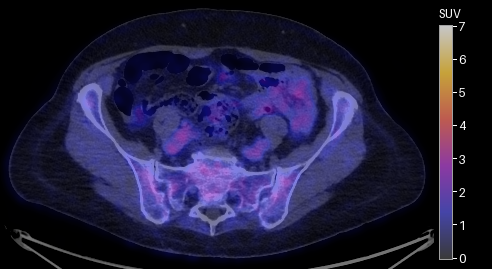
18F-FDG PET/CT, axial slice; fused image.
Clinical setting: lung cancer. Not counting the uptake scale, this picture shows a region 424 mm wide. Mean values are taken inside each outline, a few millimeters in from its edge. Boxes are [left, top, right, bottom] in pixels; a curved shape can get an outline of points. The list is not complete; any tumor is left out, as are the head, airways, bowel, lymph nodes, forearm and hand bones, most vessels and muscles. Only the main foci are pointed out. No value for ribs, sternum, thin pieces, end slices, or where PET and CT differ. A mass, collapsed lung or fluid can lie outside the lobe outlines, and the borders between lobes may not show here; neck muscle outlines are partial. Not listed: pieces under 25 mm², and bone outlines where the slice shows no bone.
The slice passes through the pelvis.
Anatomy and uptake:
Left iliac artery: [257, 140, 265, 150]
Right iliac artery: [176, 129, 191, 139]
Left iliac vein: [242, 147, 263, 160]
Right iliac vein: [165, 140, 179, 152]
Left deep back muscles: [220, 220, 251, 232]; SUVmean about 1.0
Right deep back muscles: [176, 215, 205, 232]; SUVmean about 1.1
Left gluteus maximus: outline 324,195 327,196 327,199 317,209 296,220 289,220 289,215 294,210; SUVmean about 0.7
Right gluteus maximus: outline 94,182 103,184 128,199 137,208 139,218 132,217 96,192 91,185; SUVmean about 0.8
Left gluteus medius: outline 356,119 361,126 363,149 357,164 310,199 293,204 294,193 306,172; SUVmean about 0.8
Right gluteus medius: [65, 112, 137, 197]; SUVmean about 0.9
Left iliacus: outline 329,111 332,113 331,129 319,146 295,163 281,163 287,154 310,142 319,133; SUVmean about 0.8
Left psoas: [260, 116, 285, 148]; SUVmean about 0.9
Right psoas: [154, 109, 179, 144]; SUVmean about 0.9
Right iliacus: outline 110,124 123,138 147,147 153,154 150,157 140,157 130,152 116,138; SUVmean about 0.7
Left ilium: outline 336,91 349,94 356,103 350,123 299,175 283,219 271,228 265,227 259,213 264,206 263,200 272,194 278,169 303,163 326,140 334,123 333,96; SUVmean about 1.6
Right ilium: outline 91,83 100,87 100,112 109,132 129,154 153,162 152,182 162,195 168,212 162,223 154,223 145,216 131,166 112,141 86,116 77,100 80,91; SUVmean about 1.5
Sacrum: [155, 153, 275, 234]; SUVmean about 1.8